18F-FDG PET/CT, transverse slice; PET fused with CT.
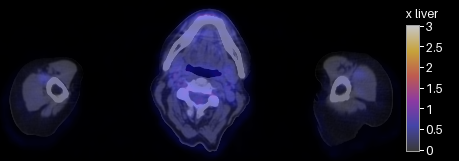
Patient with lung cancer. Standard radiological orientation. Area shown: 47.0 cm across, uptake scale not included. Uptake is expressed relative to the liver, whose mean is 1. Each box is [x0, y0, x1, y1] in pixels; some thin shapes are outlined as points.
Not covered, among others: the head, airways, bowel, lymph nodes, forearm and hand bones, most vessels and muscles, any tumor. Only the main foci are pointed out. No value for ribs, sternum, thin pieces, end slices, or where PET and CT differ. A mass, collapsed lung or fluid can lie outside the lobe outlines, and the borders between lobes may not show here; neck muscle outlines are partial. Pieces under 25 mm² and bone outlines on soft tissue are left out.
Level of the upper cervical spine.
[{"structure": "left humerus", "location": "[331, 75, 351, 100]", "uptake": "mean uptake 0.2 times the liver's"}, {"structure": "right humerus", "location": "[46, 77, 67, 101]", "uptake": "mean uptake 0.2 times the liver's"}, {"structure": "cervical vertebrae (parts of two levels)", "location": "[194, 78, 207, 85] and outline 192,81 200,89 205,88 207,84 213,88 209,93 188,90 187,95 178,97 178,91 181,88 185,89 187,82 and outline 183,96 186,96 196,105 204,105 209,100 215,105 207,106 197,118 197,111 194,107 192,108 191,115 188,114 189,106 181,98 and [209, 96, 217, 105]"}]